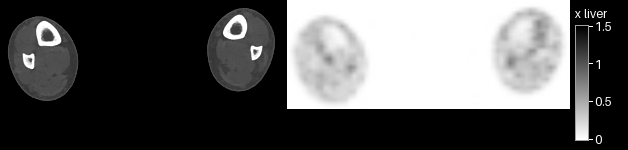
18F-FDG PET/CT, transverse slice (bone window); left: CT; right: PET, darker meaning more uptake.
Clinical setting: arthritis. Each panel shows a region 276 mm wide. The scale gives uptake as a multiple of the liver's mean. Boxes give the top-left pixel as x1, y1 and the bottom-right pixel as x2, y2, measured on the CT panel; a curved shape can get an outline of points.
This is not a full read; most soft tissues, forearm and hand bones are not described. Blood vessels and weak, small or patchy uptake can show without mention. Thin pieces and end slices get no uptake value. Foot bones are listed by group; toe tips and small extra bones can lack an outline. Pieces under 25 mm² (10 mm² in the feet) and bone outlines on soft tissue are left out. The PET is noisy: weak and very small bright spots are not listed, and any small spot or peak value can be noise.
Lower legs.
The left fibula is at x1=250 y1=45 x2=262 y2=59. Right fibula: x1=22 y1=53 x2=34 y2=69. Left tibia, x1=223 y1=14 x2=248 y2=41, mean uptake 0.1 times the liver's. Right tibia, x1=35 y1=20 x2=61 y2=47, mean uptake 0.1 times the liver's.